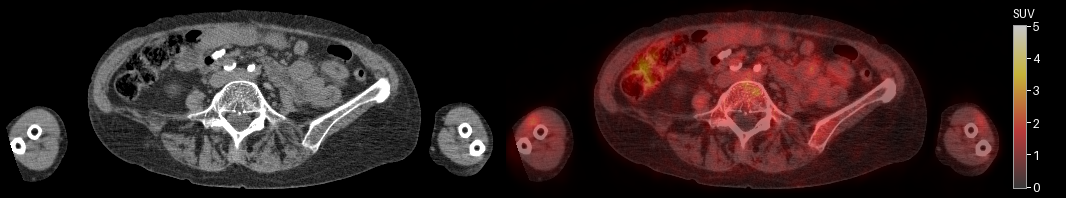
[18F]FDG PET/CT, transverse slice; CT on the left, PET fused with CT on the right.
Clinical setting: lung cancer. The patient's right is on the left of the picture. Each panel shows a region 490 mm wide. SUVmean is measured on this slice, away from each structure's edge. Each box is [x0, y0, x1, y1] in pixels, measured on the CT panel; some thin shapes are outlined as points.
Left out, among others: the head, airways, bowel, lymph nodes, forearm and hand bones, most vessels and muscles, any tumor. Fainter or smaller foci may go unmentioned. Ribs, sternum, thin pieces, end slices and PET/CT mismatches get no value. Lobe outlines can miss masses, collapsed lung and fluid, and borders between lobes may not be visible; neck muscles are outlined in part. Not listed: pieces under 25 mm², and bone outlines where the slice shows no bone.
Lower abdomen, at the iliac crests.
Left common iliac artery: [248, 64, 260, 74]. Right common iliac artery at [223, 58, 236, 71]. Left common iliac vein at [228, 69, 254, 80]. Right common iliac vein at [211, 72, 225, 86]. The left paraspinal muscles are at [244, 138, 303, 171], mean SUV 0.8. Right paraspinal muscles [163, 130, 231, 169]: mean SUV 0.8. Left gluteus medius: [335, 109, 364, 131]. Left psoas muscle: [278, 89, 293, 108]. Right psoas muscle, [186, 90, 205, 109], mean SUV 1.6. Left iliac bone, outline 380,78 388,82 388,95 384,100 363,103 335,121 316,151 303,145 312,121 344,106, mean SUV 1.3. Vertebra outline 232,81 256,84 268,106 285,118 276,123 264,118 262,128 244,135 237,145 234,136 222,125 206,128 202,121 188,117 191,113 207,110 214,96: mean SUV 1.8.